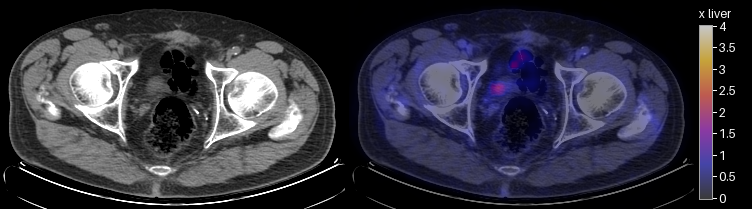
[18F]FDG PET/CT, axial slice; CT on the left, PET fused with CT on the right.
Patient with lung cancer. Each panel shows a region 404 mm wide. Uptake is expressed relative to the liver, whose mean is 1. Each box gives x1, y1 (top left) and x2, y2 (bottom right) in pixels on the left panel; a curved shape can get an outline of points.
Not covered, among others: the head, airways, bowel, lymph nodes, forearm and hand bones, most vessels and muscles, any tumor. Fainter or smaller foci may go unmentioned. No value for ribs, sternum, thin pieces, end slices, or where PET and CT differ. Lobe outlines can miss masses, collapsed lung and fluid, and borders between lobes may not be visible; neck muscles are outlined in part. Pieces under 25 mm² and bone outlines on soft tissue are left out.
Pelvic level.
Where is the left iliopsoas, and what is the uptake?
At x1=231 y1=49 x2=272 y2=70; mean uptake 0.4 times the liver's.
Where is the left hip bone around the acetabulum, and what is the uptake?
At x1=205 y1=64 x2=254 y2=147; mean uptake 0.3 times the liver's.
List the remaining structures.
Left external iliac or femoral artery: x1=231 y1=46 x2=240 y2=55
Left gluteus maximus: x1=181 y1=141 x2=298 y2=184; mean uptake 0.2 times the liver's
Right femur: x1=70 y1=62 x2=112 y2=106 and x1=49 y1=103 x2=56 y2=114; mean uptake 0.2 times the liver's
Right gluteus minimus: outline 51,63 54,64 52,84 56,95 70,106 71,111 60,101 50,100 46,94 46,70
Right external iliac or femoral artery: x1=109 y1=40 x2=116 y2=47
Right iliopsoas: x1=73 y1=36 x2=110 y2=59; mean uptake 0.4 times the liver's
Right external iliac or femoral vein: x1=117 y1=46 x2=123 y2=55
Coccyx or lowest sacrum: x1=149 y1=166 x2=173 y2=174
Right gluteus maximus: x1=36 y1=120 x2=139 y2=182; mean uptake 0.3 times the liver's
Right gluteus medius: x1=23 y1=69 x2=48 y2=113; mean uptake 0.5 times the liver's
Left femur: x1=228 y1=71 x2=277 y2=120 and x1=271 y1=104 x2=300 y2=137; mean uptake 0.1 times the liver's
Left external iliac or femoral vein: x1=225 y1=51 x2=231 y2=60
Right hip bone around the acetabulum: x1=79 y1=60 x2=137 y2=137; mean uptake 0.3 times the liver's